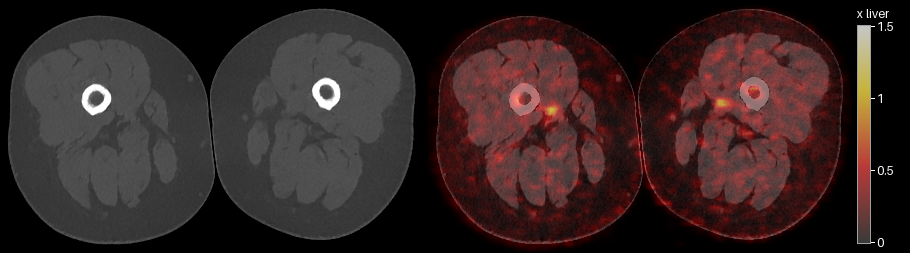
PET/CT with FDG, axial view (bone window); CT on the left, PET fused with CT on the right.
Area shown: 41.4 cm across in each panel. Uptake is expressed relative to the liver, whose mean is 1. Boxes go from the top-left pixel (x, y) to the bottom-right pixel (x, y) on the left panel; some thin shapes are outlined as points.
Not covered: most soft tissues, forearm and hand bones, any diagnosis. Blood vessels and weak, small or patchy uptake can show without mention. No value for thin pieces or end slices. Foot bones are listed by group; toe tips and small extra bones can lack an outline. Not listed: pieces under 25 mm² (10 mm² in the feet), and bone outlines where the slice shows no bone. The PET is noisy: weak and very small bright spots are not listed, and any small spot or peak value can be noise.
Thighs.
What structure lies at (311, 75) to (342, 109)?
Left femur, mean uptake 0.3 times the liver's.
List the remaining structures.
Right femur: (80, 83) to (112, 115); mean uptake 0.3 times the liver's